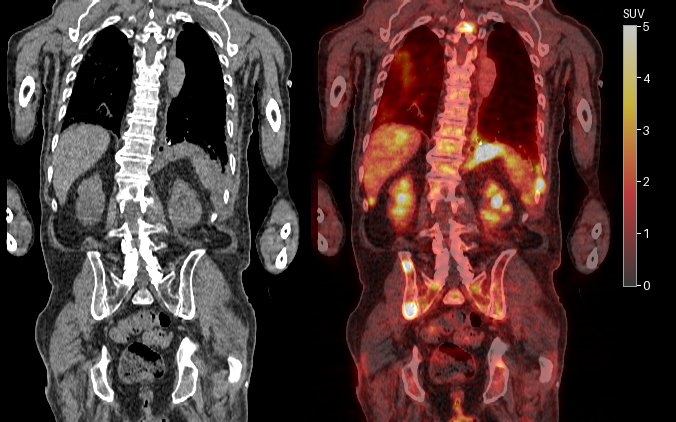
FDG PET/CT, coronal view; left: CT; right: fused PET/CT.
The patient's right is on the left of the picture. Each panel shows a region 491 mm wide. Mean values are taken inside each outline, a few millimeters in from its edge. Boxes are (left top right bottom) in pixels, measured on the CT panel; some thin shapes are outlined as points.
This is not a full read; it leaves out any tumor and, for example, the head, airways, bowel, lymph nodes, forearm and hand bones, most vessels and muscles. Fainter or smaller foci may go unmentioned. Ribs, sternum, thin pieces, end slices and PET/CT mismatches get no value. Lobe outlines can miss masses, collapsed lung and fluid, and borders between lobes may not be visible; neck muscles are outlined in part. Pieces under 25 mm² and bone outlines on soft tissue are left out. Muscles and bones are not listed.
The plane lies in the back part of the trunk.
Anatomy and uptake:
- Left kidney: (168 178 201 226); SUVmean about 3.7, above the liver
- Right kidney: (77 174 103 224); SUVmean about 3.2, above the liver
- Liver: (52 124 109 203); SUVmean about 2.4
- Left lower lobe: (167 30 225 157); SUVmean about 0.7, well below the liver
- Right lower lobe: (62 53 131 136); SUVmean about 1.1, below the liver
- Left upper lobe: (182 24 200 33)
- Right upper lobe: (90 28 130 53); SUVmean about 0.8, well below the liver
- Spleen: (192 154 219 188); SUVmean about 2.4, similar to the liver
- Aorta: (168 58 184 97); SUVmean about 1.7, below the liver
On PET there is increased uptake at (175 214 179 217) and (180 195 190 207), in or next to the left kidney (brightest of these: peak over SUV 5, where the scale ends). On PET there is increased uptake at (84 208 92 213), (86 193 95 203) and (91 182 94 185), in or next to the right kidney (brightest of these: peak over SUV 5, where the scale ends).
There is a focus of increased uptake in the lower chest or upper abdomen, left of the midline (peak over SUV 5, where the scale ends), at (162 143 190 162). There is a focus of increased uptake in the right hip bone (peak over SUV 5, where the scale ends), at (93 302 105 316). Focal uptake in the right hip bone, at (92 261 99 271): peak over SUV 5, where the scale ends. Focal uptake at the edge of the spine, at (152 23 163 29): peak over SUV 5, where the scale ends. At the edge of a vertebra, degenerative change or muscle can take up FDG; infection, inflammation or a tumor can look the same.
There is also increased uptake at (225 178 232 190) (peak over SUV 5, where the scale ends).